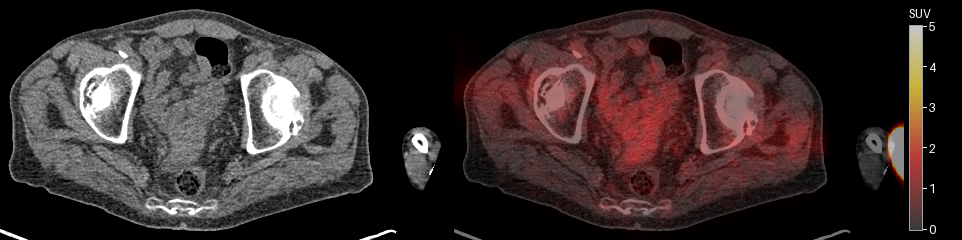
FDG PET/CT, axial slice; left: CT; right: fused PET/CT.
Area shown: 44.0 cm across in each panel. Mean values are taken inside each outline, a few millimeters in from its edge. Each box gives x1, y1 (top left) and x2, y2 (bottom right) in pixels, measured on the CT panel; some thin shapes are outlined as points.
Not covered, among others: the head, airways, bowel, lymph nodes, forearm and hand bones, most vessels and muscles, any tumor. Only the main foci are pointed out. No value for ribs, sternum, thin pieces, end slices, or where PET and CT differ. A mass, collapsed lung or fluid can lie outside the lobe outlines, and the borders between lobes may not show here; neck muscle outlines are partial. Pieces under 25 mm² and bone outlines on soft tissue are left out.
Pelvic level.
Anatomy and uptake:
Left external iliac or femoral artery: x1=260 y1=50 x2=273 y2=61
Right external iliac or femoral artery: x1=115 y1=41 x2=130 y2=55
Left external iliac or femoral vein: x1=244 y1=53 x2=259 y2=71
Right external iliac or femoral vein: x1=128 y1=50 x2=140 y2=66
Left gluteus maximus: x1=223 y1=153 x2=350 y2=211; SUVmean about 0.5
Right gluteus maximus: outline 37,138 63,142 99,159 140,193 142,208 128,205 43,165 35,155; SUVmean about 0.3
Left gluteus medius: x1=309 y1=110 x2=351 y2=155; SUVmean about 1.0
Right gluteus medius: x1=21 y1=86 x2=59 y2=138; SUVmean about 0.6
Left gluteus minimus: outline 326,99 331,99 333,109 322,128 308,143 292,143; SUVmean about 0.8
Right gluteus minimus: outline 52,78 62,82 66,97 88,124 90,132 75,128 64,120 49,92; SUVmean about 0.8
Left iliopsoas: x1=272 y1=56 x2=314 y2=77; SUVmean about 0.3
Right iliopsoas: x1=69 y1=42 x2=120 y2=65; SUVmean about 0.5
Left ilium and acetabulum: x1=240 y1=69 x2=302 y2=154; SUVmean about 0.6
Right ilium and acetabulum: x1=80 y1=62 x2=140 y2=143; SUVmean about 0.7
Sacrum: x1=146 y1=198 x2=216 y2=214; SUVmean about 0.5
Focal uptake at the level of the pelvis, 26 cm left of the midline, at x1=434 y1=127 x2=449 y2=178: peak over SUV 5, where the scale ends.